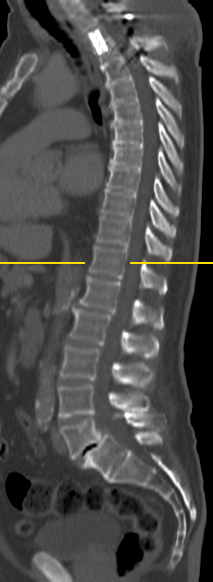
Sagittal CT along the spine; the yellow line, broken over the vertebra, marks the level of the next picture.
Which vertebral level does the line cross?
The slice is at T12.
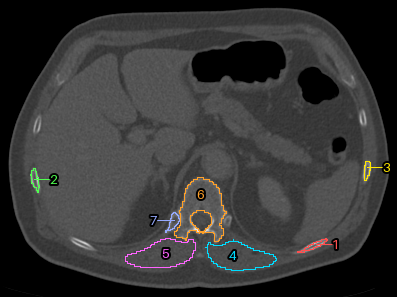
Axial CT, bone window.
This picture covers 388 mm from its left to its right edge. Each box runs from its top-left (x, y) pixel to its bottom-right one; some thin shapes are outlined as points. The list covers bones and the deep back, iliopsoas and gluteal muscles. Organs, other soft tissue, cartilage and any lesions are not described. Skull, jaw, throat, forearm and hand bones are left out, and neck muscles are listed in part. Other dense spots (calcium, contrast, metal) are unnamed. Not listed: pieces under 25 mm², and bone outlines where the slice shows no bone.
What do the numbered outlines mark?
1: left rib
2: right rib
3: left rib
4: left paraspinal muscles
5: right paraspinal muscles
6: T12
7: right rib
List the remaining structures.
Right ribs: (56, 74) to (62, 83) and (33, 114) to (41, 132) and (68, 236) to (93, 249)
Left ribs: (345, 76) to (355, 86) and (359, 108) to (366, 124) and (224, 215) to (230, 224)